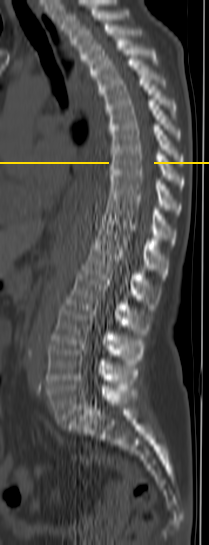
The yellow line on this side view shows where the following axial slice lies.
Level: T9.
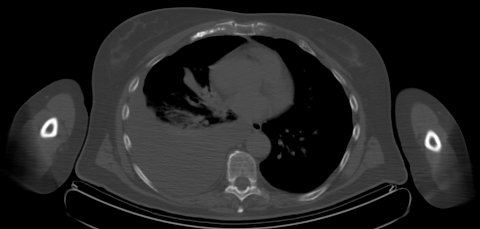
CT, axial slice, bone window.
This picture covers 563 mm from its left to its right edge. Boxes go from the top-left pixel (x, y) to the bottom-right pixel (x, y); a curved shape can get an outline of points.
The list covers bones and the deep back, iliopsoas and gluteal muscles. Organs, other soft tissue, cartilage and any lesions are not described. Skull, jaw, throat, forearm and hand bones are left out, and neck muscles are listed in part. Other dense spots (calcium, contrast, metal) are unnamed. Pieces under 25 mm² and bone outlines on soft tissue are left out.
| Structure | Location |
|---|---|
| T9 vertebra | (225, 151) to (268, 200) |
| left 4th rib | (305, 46) to (315, 55) |
| left 5th rib | (333, 70) to (345, 85) |
| left 6th rib | (350, 96) to (357, 112) |
| left 7th rib | (352, 125) to (359, 141) |
| left 8th rib | (339, 151) to (349, 171) |
| left 9th rib | (297, 187) to (326, 200) |
| right 5th rib | (147, 54) to (163, 67) |
| right 6th rib | (128, 78) to (138, 92) |
| right 7th rib | (122, 105) to (128, 120) |
| right 8th rib | (124, 135) to (130, 150) |
| right 9th rib | (134, 165) to (157, 191) |
| sternum | (232, 23) to (256, 35) |
| left humerus | (424, 128) to (441, 152) |
| right humerus | (40, 116) to (58, 138) |
| left deep back muscles | (245, 197) to (279, 209) |
| right deep back muscles | (203, 195) to (236, 209) |